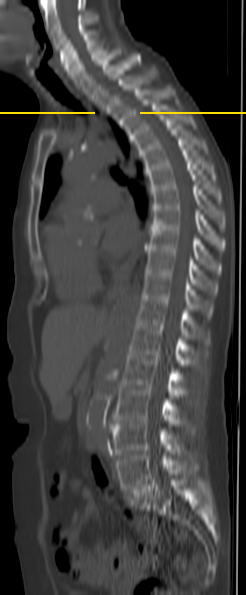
The yellow line on this side view shows where the following axial slice lies.
The slice is at T2.
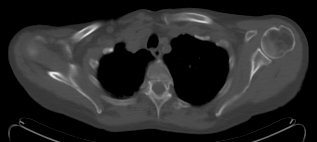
CT, axial slice, bone window.
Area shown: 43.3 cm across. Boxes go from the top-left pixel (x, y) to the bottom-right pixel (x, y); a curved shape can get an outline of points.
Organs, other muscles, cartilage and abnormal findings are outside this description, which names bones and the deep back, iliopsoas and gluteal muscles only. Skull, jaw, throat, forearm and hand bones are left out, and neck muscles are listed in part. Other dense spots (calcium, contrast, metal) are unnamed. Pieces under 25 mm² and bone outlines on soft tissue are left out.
Structures:
T2 vertebra: (147, 61) to (169, 77)
Part of T3: outline (158, 79) (167, 80) (170, 94) (170, 97) (160, 106) (158, 115) (154, 102) (148, 95) (141, 92) (149, 85) (149, 81)
Part of T4: (174, 102) to (179, 108)
Left 1st rib: (195, 35) to (208, 40)
Left 2nd rib: (217, 40) to (227, 47)
Left 3rd rib: (229, 57) to (233, 68) and (170, 80) to (173, 85)
Left 4th rib: (219, 80) to (230, 96) and (176, 98) to (188, 106)
Right 1st rib: (103, 48) to (112, 53)
Right 2nd rib: (90, 59) to (98, 68)
Right 3rd rib: (89, 75) to (98, 85) and (140, 79) to (146, 87)
Right 4th rib: (102, 96) to (130, 105)
Left clavicle: (176, 13) to (211, 23)
Right clavicle: (71, 25) to (97, 42)
Left humerus: (260, 26) to (294, 58)
Right humerus: (29, 49) to (38, 55)
Left scapula: outline (257, 47) (260, 47) (270, 58) (270, 62) (262, 65) (254, 73) (245, 94) (226, 105) (217, 115) (223, 103) (236, 95) (248, 83) (249, 59) and (245, 30) to (256, 41)
Right scapula: outline (70, 65) (78, 68) (75, 82) (95, 102) (100, 112) (90, 100) (48, 73) (48, 71) (57, 71) (66, 75) and (29, 37) to (45, 49) and (60, 40) to (70, 51)
Left deep back muscles: (162, 101) to (178, 116)
Right deep back muscles: (135, 96) to (154, 115)